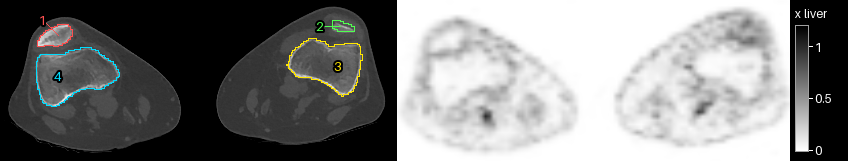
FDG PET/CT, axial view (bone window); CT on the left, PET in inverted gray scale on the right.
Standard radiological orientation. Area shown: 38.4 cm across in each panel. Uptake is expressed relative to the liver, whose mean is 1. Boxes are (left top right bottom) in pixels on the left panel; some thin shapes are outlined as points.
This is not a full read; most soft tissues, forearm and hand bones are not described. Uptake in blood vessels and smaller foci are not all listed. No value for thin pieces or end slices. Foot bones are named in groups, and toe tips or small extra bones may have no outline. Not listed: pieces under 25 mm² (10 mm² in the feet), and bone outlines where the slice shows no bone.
Level of the knees.
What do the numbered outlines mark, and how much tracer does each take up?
1: right patella, mean uptake 0.1 times the liver's
2: left patella
3: left femur, mean uptake 0.1 times the liver's
4: right femur, mean uptake 0.1 times the liver's